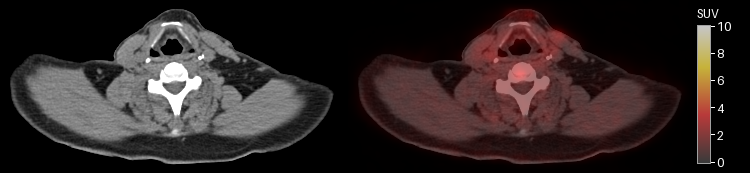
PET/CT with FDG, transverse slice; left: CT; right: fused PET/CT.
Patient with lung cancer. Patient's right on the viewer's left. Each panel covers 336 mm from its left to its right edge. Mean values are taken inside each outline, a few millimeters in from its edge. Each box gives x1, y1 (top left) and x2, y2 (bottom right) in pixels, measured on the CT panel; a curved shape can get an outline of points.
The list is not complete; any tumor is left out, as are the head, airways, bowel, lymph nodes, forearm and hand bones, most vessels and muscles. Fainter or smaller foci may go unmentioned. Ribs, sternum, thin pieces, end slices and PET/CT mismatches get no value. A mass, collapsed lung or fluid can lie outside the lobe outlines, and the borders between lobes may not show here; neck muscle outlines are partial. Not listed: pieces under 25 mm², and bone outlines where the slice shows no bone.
Level of the middle cervical spine.
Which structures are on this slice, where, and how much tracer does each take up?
Outlined structures:
Left deep back muscles (part): x1=184 y1=97 x2=211 y2=125; SUVmean 1.2
Right deep back muscles (part): x1=137 y1=102 x2=165 y2=125; SUVmean 1.3
Cervical vertebrae (parts of two levels): x1=164 y1=63 x2=185 y2=76 and outline 161,71 171,79 161,81 160,84 172,96 179,94 188,80 194,77 200,79 199,85 183,96 176,115 167,96 149,90 149,80 161,81 and x1=178 y1=71 x2=187 y2=81